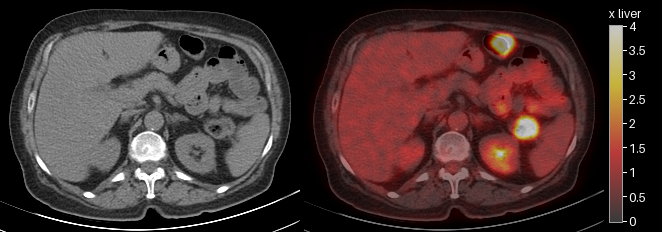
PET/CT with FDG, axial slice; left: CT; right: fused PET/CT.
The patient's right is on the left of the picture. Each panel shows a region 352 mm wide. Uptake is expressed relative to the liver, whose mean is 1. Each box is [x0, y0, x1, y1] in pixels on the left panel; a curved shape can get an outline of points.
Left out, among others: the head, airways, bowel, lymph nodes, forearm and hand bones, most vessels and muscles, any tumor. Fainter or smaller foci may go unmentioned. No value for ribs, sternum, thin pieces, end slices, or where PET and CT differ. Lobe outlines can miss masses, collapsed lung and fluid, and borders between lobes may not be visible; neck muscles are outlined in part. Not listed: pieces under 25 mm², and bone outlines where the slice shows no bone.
Abdominal level.
Structures:
Left adrenal gland: [170, 113, 187, 123]
Right adrenal gland: [120, 117, 128, 124]
Left kidney: [175, 133, 215, 173]; mean uptake 1.4 times the liver's
Right kidney: [93, 138, 120, 170]
Liver: [34, 31, 163, 182]; mean uptake on this slice 0.9 times the whole liver's mean
Pancreas: [134, 72, 175, 93]; mean uptake 0.6 times the liver's
Spleen: [225, 115, 269, 176]; mean uptake 0.9 times the liver's
Stomach: [152, 46, 180, 71]; mean uptake 0.9 times the liver's
Aorta: [144, 111, 163, 129]; mean uptake 0.9 times the liver's
Inferior vena cava: [121, 102, 137, 118]
Portal and splenic vein: [108, 85, 147, 100] and [167, 97, 172, 103]
Left deep back muscles: [156, 178, 206, 203]; mean uptake 0.3 times the liver's
Right deep back muscles: [98, 181, 144, 206]; mean uptake 0.4 times the liver's
Vertebrae (parts of two levels): [131, 131, 164, 160] and [158, 168, 163, 176] and [135, 169, 139, 175] and [138, 172, 160, 198]
Right ribs: [28, 95, 34, 110] and [36, 155, 48, 173] and [111, 172, 125, 180] and [83, 193, 93, 197]
Left ribs: [263, 136, 272, 155] and [174, 172, 191, 179] and [217, 186, 228, 192]
On PET there is increased uptake at [187, 146, 205, 168], in or next to the left kidney (peak above 4 times the liver's mean, the top of the scale).
There is also increased uptake at [186, 34, 211, 55] (peak above 4 times the liver's mean, the top of the scale), outside the named organs. Uptake is also increased at [210, 115, 234, 139] (peak above 4 times the liver's mean, the top of the scale).